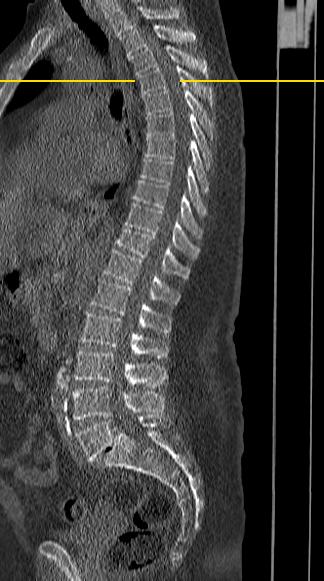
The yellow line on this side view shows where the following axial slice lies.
The line runs through the body of T4.
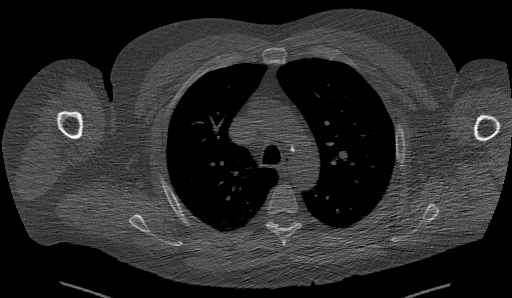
Axial CT, bone window.
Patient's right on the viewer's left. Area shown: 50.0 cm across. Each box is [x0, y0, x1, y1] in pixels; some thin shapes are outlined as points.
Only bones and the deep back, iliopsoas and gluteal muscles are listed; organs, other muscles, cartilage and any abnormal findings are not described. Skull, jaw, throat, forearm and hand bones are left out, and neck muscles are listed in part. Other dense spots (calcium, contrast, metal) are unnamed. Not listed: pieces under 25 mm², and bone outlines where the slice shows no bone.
| Structure | Location |
|---|---|
| T4 vertebra | [268, 185, 296, 213] and [266, 223, 301, 243] |
| left 3rd rib | [348, 62, 366, 77] |
| left 4th rib | [396, 129, 404, 166] |
| right 3rd rib | [169, 66, 208, 107] |
| right 4th rib | [163, 184, 189, 225] |
| right 5th rib | [235, 235, 245, 239] |
| sternum | [262, 47, 285, 63] |
| left humerus | [473, 114, 499, 141] |
| right humerus | [56, 110, 83, 139] |
| left scapula | [418, 203, 438, 227] and [392, 236, 405, 241] |
| right scapula | [129, 214, 155, 236] and [160, 239, 181, 246] |
| left deep back muscles | [289, 233, 319, 255] |
| right deep back muscles | [246, 233, 279, 255] |